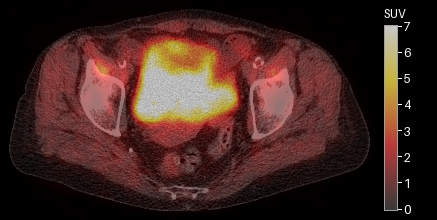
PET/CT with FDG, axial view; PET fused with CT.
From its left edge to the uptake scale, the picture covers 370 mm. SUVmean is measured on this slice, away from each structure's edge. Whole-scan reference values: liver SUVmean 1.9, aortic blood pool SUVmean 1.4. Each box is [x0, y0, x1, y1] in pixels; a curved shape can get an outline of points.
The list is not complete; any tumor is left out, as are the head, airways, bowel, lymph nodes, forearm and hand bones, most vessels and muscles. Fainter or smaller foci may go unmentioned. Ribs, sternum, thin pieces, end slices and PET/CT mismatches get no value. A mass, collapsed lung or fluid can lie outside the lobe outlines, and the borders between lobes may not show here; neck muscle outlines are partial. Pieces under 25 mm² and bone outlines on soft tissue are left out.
Pelvis.
| Structure | Location | Uptake |
|---|---|---|
| bladder | [132, 40, 238, 119] | peak above the display maximum of SUV 7 |
| left external iliac or femoral artery | [253, 56, 264, 68] | - |
| right external iliac or femoral artery | [117, 58, 125, 68] | - |
| left external iliac or femoral vein | [243, 62, 255, 77] | - |
| right external iliac or femoral vein | [125, 64, 133, 74] | - |
| left gluteus maximus | outline 333,122 335,135 321,151 266,172 233,194 219,191 223,179 257,153 | mean SUV 0.9 |
| right gluteus maximus | outline 39,113 60,132 95,142 127,162 152,184 155,194 143,194 119,185 87,166 46,152 37,140 | mean SUV 1.0 |
| left gluteus medius | [297, 64, 336, 129] | mean SUV 1.1 |
| right gluteus medius | [37, 56, 76, 128] | mean SUV 1.2 |
| left gluteus minimus | [286, 62, 312, 125] | mean SUV 1.1 |
| right gluteus minimus | [63, 56, 88, 121] | mean SUV 1.2 |
| left iliopsoas muscle | [254, 45, 295, 75] | mean SUV 1.8 |
| right iliopsoas muscle | [83, 44, 122, 77] | mean SUV 2.2 |
| left iliac bone and acetabulum | [249, 67, 293, 138] | mean SUV 1.2 |
| right iliac bone and acetabulum | [80, 59, 124, 135] | mean SUV 1.4 |
| coccyx or lowest sacrum | [163, 186, 205, 197] | - |